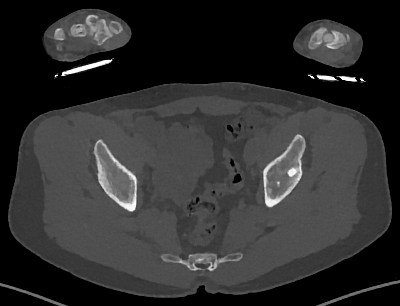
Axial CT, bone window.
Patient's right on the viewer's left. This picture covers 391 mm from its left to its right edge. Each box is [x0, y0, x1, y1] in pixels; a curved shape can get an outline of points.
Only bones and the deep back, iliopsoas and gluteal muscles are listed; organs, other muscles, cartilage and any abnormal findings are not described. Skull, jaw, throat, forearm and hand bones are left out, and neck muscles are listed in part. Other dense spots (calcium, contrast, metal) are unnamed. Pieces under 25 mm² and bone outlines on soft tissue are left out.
Pelvic level.
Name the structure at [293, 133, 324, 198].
Left gluteus minimus.
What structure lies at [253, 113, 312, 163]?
Left iliopsoas.
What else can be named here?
Right gluteus maximus: outline 50,199 73,215 152,247 169,267 169,280 162,282 144,277 80,254 60,243 51,234 45,220
Sacrum: [162, 254, 242, 271]
Left gluteus medius: [285, 127, 361, 218]
Left ilium and acetabulum: [263, 134, 305, 207]
Right gluteus medius: [36, 130, 93, 215]
Left gluteus maximus: outline 351,198 355,202 355,220 340,237 282,260 252,277 240,275 240,261 260,239 279,227 307,221
Right iliopsoas: [85, 119, 141, 171]
Right gluteus minimus: outline 74,136 86,142 90,172 115,208 94,198 77,177 70,154
Right ilium: [94, 140, 136, 211]